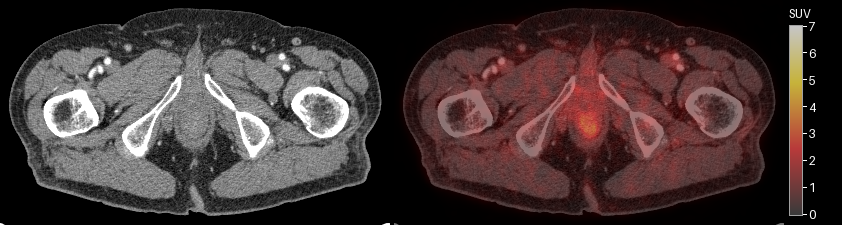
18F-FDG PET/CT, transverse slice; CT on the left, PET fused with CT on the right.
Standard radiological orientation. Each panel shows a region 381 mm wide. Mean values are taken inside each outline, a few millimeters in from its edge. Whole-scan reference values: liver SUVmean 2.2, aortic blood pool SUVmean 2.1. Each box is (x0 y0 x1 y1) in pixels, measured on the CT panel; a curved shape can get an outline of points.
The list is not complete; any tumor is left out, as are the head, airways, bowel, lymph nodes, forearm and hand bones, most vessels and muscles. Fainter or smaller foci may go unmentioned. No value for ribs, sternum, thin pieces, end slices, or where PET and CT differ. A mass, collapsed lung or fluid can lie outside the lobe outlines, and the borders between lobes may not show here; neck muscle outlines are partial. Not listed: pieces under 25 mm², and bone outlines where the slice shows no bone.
Pelvis.
On this slice:
Left gluteus maximus: (215 144 345 197); SUVmean 0.8
Right gluteus maximus: (47 149 173 196); SUVmean 0.8
Left iliopsoas: (292 72 313 89); SUVmean 0.9
Left inferior pubic (ischiopubic) ramus and ischium: outline 206,74 237,110 254,115 268,127 267,140 253,157 249,156 241,139 234,115 209,93 204,83; SUVmean 1.1
Right inferior pubic (ischiopubic) ramus and ischium: outline 177,77 180,77 180,85 176,96 157,115 147,149 142,156 135,156 124,143 124,130 148,114 168,93; SUVmean 0.9
Left femur: (291 86 348 137); SUVmean 0.6
Right femur: (43 89 98 137); SUVmean 0.8